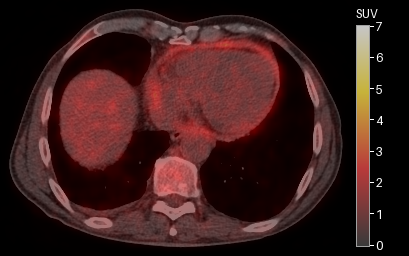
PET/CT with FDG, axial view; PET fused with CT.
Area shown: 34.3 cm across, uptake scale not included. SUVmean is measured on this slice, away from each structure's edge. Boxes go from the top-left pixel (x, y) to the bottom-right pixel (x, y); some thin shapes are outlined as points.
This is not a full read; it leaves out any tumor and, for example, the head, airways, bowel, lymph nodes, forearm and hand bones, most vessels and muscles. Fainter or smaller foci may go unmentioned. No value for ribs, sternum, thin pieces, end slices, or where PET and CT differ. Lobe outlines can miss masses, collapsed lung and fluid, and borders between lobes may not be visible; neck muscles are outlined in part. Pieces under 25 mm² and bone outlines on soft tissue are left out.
Lower chest and upper abdomen.
The liver is at (62, 70) to (135, 164), SUVmean 1.6. The left lower lobe is at (200, 94) to (313, 220), SUVmean 0.3, well below the liver. Right lower lobe, outline (68, 71) (76, 73) (68, 80) (59, 99) (59, 138) (62, 149) (85, 172) (103, 173) (122, 162) (120, 157) (128, 149) (134, 131) (167, 133) (167, 147) (153, 162) (144, 180) (144, 190) (137, 198) (99, 209) (73, 201) (63, 190) (52, 164) (48, 130) (55, 84) (60, 74), SUVmean 0.5, well below the liver. Right middle lobe (60, 33) to (150, 84): SUVmean 0.4, well below the liver. The left upper lobe is at (273, 44) to (307, 106), SUVmean 0.4, well below the liver. The myocardium is at outline (251, 54) (265, 54) (278, 65) (278, 86) (272, 104) (251, 129) (236, 135) (220, 132) (203, 112) (199, 94) (226, 68), SUVmean 1.4, similar to the liver. Right atrium, (145, 73) to (193, 118), SUVmean 1.6, similar to the liver. The left ventricle is at (208, 60) to (272, 124), SUVmean 1.2, below the liver. The right ventricle is at (174, 48) to (250, 95), SUVmean 1.2, below the liver. The aorta is at (180, 131) to (211, 161), SUVmean 1.2, below the liver. The inferior vena cava is at (151, 113) to (178, 130). Left deep back muscles (179, 216) to (227, 236): SUVmean 0.7. The right deep back muscles are at (125, 214) to (167, 235), SUVmean 0.6. The sternum is at (169, 35) to (190, 44). Vertebrae (parts of two levels) (154, 157) to (196, 196) and (152, 204) to (195, 218) and (171, 227) to (175, 235): SUVmean 1.9. Right ribs: outline (95, 25) (98, 26) (94, 30) (100, 35) (89, 39) (67, 58) (63, 59) (69, 48) and (42, 90) to (51, 123) and (40, 139) to (50, 166) and (49, 181) to (73, 212) and (86, 217) to (112, 227). The left ribs are at (305, 73) to (318, 106) and (313, 125) to (321, 155) and (296, 168) to (312, 200) and (242, 221) to (276, 230).